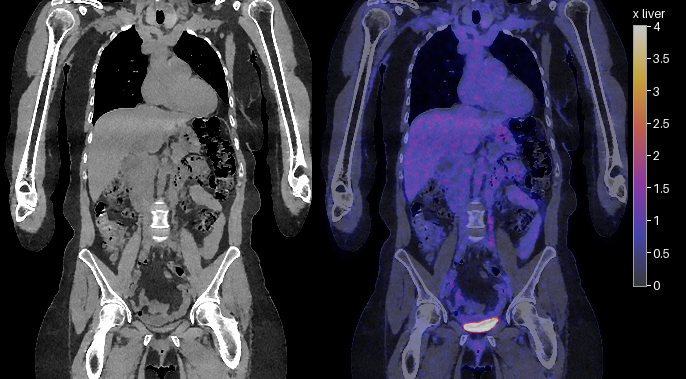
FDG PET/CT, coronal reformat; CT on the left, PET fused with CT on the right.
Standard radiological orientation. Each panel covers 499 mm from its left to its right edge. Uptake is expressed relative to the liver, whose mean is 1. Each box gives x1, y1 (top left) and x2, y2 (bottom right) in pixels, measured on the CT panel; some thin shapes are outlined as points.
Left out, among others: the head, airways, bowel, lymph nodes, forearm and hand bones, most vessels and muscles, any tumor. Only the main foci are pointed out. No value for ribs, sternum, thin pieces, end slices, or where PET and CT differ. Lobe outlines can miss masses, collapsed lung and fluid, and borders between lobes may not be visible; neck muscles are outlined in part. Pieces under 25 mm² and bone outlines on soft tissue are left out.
The plane lies in the front part of the trunk.
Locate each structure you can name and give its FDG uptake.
Outlined structures:
- Urinary bladder: x1=146 y1=323 x2=177 y2=330; peak above 4 times the liver's mean, the top of the scale
- Gallbladder: x1=121 y1=158 x2=126 y2=165
- Liver: x1=88 y1=105 x2=190 y2=200; mean uptake on this slice 1.0 times the whole liver's mean
- Right lower lobe: outline 110,106 118,107 109,108 105,110 104,112 98,115 93,122 94,110 109,108
- Right middle lobe: x1=94 y1=75 x2=143 y2=109; mean uptake 0.1 times the liver's
- Left upper lobe: x1=174 y1=31 x2=228 y2=102; mean uptake 0.2 times the liver's
- Right upper lobe: x1=94 y1=26 x2=146 y2=85; mean uptake 0.2 times the liver's
- Pancreas: x1=133 y1=159 x2=154 y2=182 and x1=171 y1=143 x2=186 y2=160; mean uptake 0.7 times the liver's
- Stomach: x1=179 y1=124 x2=200 y2=152; mean uptake 1.0 times the liver's
- Left thyroid lobe: x1=164 y1=10 x2=176 y2=28; mean uptake 0.7 times the liver's
- Right thyroid lobe: x1=146 y1=4 x2=157 y2=25; mean uptake 0.6 times the liver's
- Myocardium: outline 185,78 199,78 206,81 215,91 217,103 211,112 191,114 176,107 172,99 171,90 179,89 179,81; mean uptake 0.8 times the liver's
- Right atrium: x1=141 y1=73 x2=166 y2=104; mean uptake 0.9 times the liver's
- Left ventricle: x1=181 y1=83 x2=212 y2=110 and x1=173 y1=83 x2=179 y2=88; mean uptake 0.8 times the liver's
- Right ventricle: x1=164 y1=89 x2=176 y2=108
- Aorta: x1=149 y1=45 x2=174 y2=84 and x1=156 y1=169 x2=165 y2=197; mean uptake 1.0 times the liver's
- Left iliac artery: x1=169 y1=239 x2=179 y2=255
- Right iliac artery: x1=139 y1=243 x2=150 y2=259
- Left iliac vein: x1=157 y1=239 x2=168 y2=247
- Left external iliac vein: x1=190 y1=288 x2=193 y2=295
- Right iliac vein: x1=143 y1=231 x2=149 y2=245
- Right external iliac vein: x1=124 y1=285 x2=128 y2=297
- Inferior vena cava: x1=143 y1=170 x2=153 y2=199 and x1=147 y1=105 x2=151 y2=107; mean uptake 0.9 times the liver's
- Main pulmonary artery: x1=169 y1=58 x2=189 y2=78; mean uptake 0.9 times the liver's
- Left gluteus medius: x1=232 y1=259 x2=246 y2=310; mean uptake 0.2 times the liver's
- Right gluteus medius: x1=70 y1=264 x2=86 y2=322; mean uptake 0.2 times the liver's
- Left gluteus minimus: x1=221 y1=266 x2=234 y2=312; mean uptake 0.2 times the liver's
- Right gluteus minimus: x1=84 y1=265 x2=97 y2=310; mean uptake 0.2 times the liver's
- Left iliopsoas: x1=180 y1=229 x2=224 y2=294; mean uptake 0.3 times the liver's
- Right iliopsoas: outline 139,221 140,238 137,254 129,275 128,284 123,294 119,295 115,293 108,283 94,258 102,261 112,273 117,273 122,249 138,227; mean uptake 0.2 times the liver's
- Left ilium and acetabulum: outline 230,246 235,246 239,254 224,270 223,278 218,285 216,293 219,303 204,303 201,305 197,312 193,314 193,322 191,322 190,311 194,303 215,277; mean uptake 0.4 times the liver's
- Left pubic bone: x1=169 y1=334 x2=179 y2=345
- Right ilium and acetabulum: outline 82,248 90,251 109,288 125,303 130,311 129,322 126,315 118,307 113,307 112,305 104,307 100,303 102,293 94,277 93,270 79,258 79,251; mean uptake 0.3 times the liver's
- Right pubic bone: x1=144 y1=333 x2=151 y2=344
- Left clavicle: x1=215 y1=0 x2=223 y2=3
- Right clavicle: x1=65 y1=0 x2=102 y2=7
- Left femur: x1=196 y1=303 x2=239 y2=369; mean uptake 0.2 times the liver's
- Right femur: x1=86 y1=304 x2=123 y2=378; mean uptake 0.2 times the liver's
- Left humerus: outline 252,0 270,0 273,6 272,29 282,64 291,112 296,121 296,128 298,129 306,161 306,167 299,164 294,171 294,175 299,176 300,180 299,187 296,190 292,190 288,179 291,160 290,148 271,66 269,65 257,23 248,10; mean uptake 0.1 times the liver's
- Right humerus: outline 61,5 71,11 73,24 65,31 57,48 47,104 36,148 36,158 34,159 33,183 36,191 36,204 30,205 20,199 16,199 15,180 19,165 23,159 30,123 34,114 35,101 37,100 44,59 46,58 49,44 47,18 51,8; mean uptake 0.1 times the liver's
- Left scapula: x1=234 y1=0 x2=239 y2=9
- Right scapula: x1=51 y1=0 x2=62 y2=7 and x1=79 y1=4 x2=85 y2=14
- Vertebrae (parts of two levels): x1=152 y1=210 x2=167 y2=227 and x1=154 y1=236 x2=163 y2=239
- Right ribs: x1=121 y1=25 x2=130 y2=30 and x1=110 y1=33 x2=115 y2=39 and x1=97 y1=48 x2=102 y2=54 and x1=93 y1=64 x2=96 y2=70 and x1=91 y1=78 x2=93 y2=87 and x1=90 y1=96 x2=93 y2=104 and x1=88 y1=111 x2=92 y2=122 and x1=88 y1=134 x2=91 y2=142 and x1=83 y1=153 x2=85 y2=162 and x1=82 y1=171 x2=85 y2=178
- Left ribs: x1=188 y1=29 x2=196 y2=35 and x1=204 y1=38 x2=210 y2=43 and x1=216 y1=51 x2=219 y2=58 and x1=223 y1=66 x2=227 y2=74 and x1=226 y1=81 x2=229 y2=88 and x1=229 y1=96 x2=231 y2=105 and x1=230 y1=115 x2=234 y2=125 and x1=235 y1=138 x2=237 y2=148 and x1=239 y1=164 x2=242 y2=175